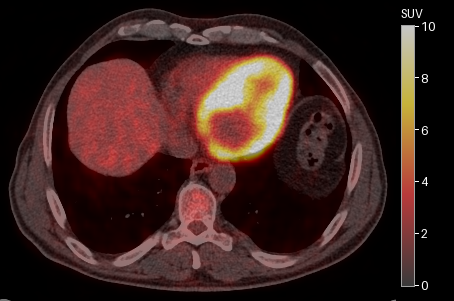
PET/CT with FDG, axial slice; fused image.
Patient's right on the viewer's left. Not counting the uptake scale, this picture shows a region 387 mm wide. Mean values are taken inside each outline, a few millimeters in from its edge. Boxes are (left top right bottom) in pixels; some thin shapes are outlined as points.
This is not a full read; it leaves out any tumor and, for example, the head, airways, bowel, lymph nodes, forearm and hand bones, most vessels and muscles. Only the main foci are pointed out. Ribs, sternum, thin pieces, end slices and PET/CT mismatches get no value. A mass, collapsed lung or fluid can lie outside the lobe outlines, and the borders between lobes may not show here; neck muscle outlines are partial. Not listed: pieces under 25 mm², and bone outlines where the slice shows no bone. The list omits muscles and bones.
Lower chest and upper abdomen.
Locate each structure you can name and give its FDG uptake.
Structures:
Liver: (67 59 164 173); mean SUV 2.4
Lower lobe of the left lung: (222 156 347 252) and (302 87 329 96) and (345 136 351 164); mean SUV 0.5, well below the liver
Lower lobe of the right lung: outline 78,71 65,100 64,149 77,159 79,171 97,189 101,189 106,180 111,182 116,178 124,182 135,179 144,169 153,168 163,154 181,159 181,167 187,175 169,198 174,204 169,216 154,232 144,230 140,243 123,252 105,253 87,246 71,227 54,183 51,153 54,116 68,82; mean SUV 0.6, well below the liver
Middle lobe of the right lung: (87 40 172 64); mean SUV 0.4, well below the liver
Upper lobe of the left lung: (301 62 326 90)
Heart muscle: outline 264,57 277,57 286,63 294,77 291,103 280,129 266,146 255,152 240,156 216,152 202,135 199,114 235,87; mean SUV 9.6, well above the liver
Right atrium: (168 94 183 119)
Left ventricle: (213 67 286 144); mean SUV 5.2, well above the liver
Right ventricle: (173 56 263 115); mean SUV 4.5, above the liver
Aorta: (208 165 235 193); mean SUV 1.1, below the liver
IVC: (167 131 197 158); mean SUV 1.6, below the liver